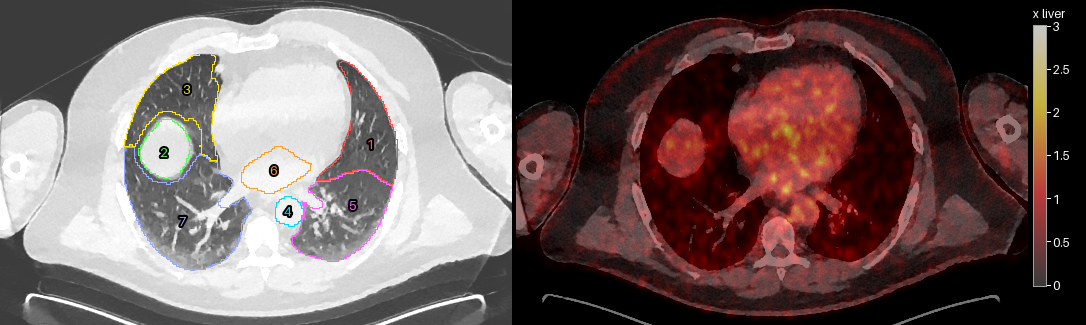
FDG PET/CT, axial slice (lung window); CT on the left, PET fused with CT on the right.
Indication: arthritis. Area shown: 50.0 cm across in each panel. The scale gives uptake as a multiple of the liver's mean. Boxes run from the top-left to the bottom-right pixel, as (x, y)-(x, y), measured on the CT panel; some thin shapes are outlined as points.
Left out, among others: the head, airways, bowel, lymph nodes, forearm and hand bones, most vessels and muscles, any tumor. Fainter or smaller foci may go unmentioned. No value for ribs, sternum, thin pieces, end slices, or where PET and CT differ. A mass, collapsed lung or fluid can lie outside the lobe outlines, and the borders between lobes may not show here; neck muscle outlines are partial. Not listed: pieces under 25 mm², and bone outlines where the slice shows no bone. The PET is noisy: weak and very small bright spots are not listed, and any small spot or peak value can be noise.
Level of the lung bases and upper abdomen.
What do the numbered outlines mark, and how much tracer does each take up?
1: upper lobe of the left lung, about 0.3 x liver
2: liver, mean uptake on this slice 1.1 times the whole liver's mean
3: middle lobe of the right lung, about 0.2 x liver
4: aorta, about 1.1 x liver
5: lower lobe of the left lung, about 0.5 x liver
6: left atrium, about 1.1 x liver
7: lower lobe of the right lung, about 0.4 x liver
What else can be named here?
Heart muscle: outline (320, 66) (330, 68) (344, 86) (345, 118) (336, 148) (319, 167) (312, 168) (312, 162) (328, 142) (334, 125) (337, 92) (330, 79) (325, 76) (309, 78) (300, 86) (290, 118) (271, 135) (268, 128) (294, 80) (303, 72); about 0.8 x liver
Right atrium: (212, 97)-(265, 162); about 1.0 x liver
Left ventricle: (271, 77)-(336, 162); about 1.1 x liver
Right ventricle: (240, 63)-(310, 128); about 1.0 x liver
Left paraspinal muscles: (271, 266)-(316, 288); about 0.4 x liver
Right paraspinal muscles: (215, 268)-(260, 292); about 0.4 x liver
Left humerus: (480, 115)-(506, 141); about 0.3 x liver
Right humerus: (3, 153)-(26, 180); about 0.4 x liver
Sternum: (237, 34)-(273, 51)
Vertebrae (parts of two levels): (245, 217)-(280, 250) and (242, 254)-(287, 266) and (262, 270)-(268, 279); about 0.7 x liver
Right ribs: (157, 54)-(174, 73) and (117, 114)-(130, 150) and outline (117, 185) (125, 191) (128, 197) (134, 214) (134, 230) (146, 250) (141, 247) (141, 243) (127, 222) (118, 201) and (172, 271)-(182, 278)
Left ribs: outline (333, 43) (338, 51) (356, 60) (373, 77) (376, 87) (354, 65) (332, 50) and (397, 123)-(407, 153) and outline (400, 183) (402, 190) (399, 202) (387, 232) (362, 261) (354, 267) (346, 267) (353, 260) (364, 256) (380, 238) (383, 216)